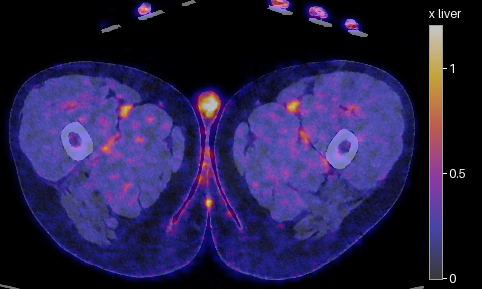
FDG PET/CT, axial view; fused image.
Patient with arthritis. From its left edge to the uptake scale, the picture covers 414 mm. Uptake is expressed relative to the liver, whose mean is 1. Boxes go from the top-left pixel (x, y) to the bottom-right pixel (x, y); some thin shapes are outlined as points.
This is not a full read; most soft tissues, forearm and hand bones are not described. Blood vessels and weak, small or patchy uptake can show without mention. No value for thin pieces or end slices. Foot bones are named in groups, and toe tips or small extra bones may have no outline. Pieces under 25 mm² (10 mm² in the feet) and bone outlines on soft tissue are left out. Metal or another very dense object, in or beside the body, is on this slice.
Thigh level.
[{"structure": "left gluteus maximus", "location": "(319, 186) to (348, 217)", "uptake": "mean uptake 0.2 times the liver's"}, {"structure": "right gluteus maximus", "location": "(67, 186) to (109, 234)", "uptake": "mean uptake 0.2 times the liver's"}, {"structure": "left femur", "location": "(326, 128) to (358, 168)", "uptake": "mean uptake 0.3 times the liver's"}, {"structure": "right femur", "location": "(61, 120) to (93, 159)", "uptake": "mean uptake 0.3 times the liver's"}]
There is a focus of increased uptake between the thighs (peak above 1.2 times the liver's mean, the top of the scale), at (198, 94) to (218, 117).